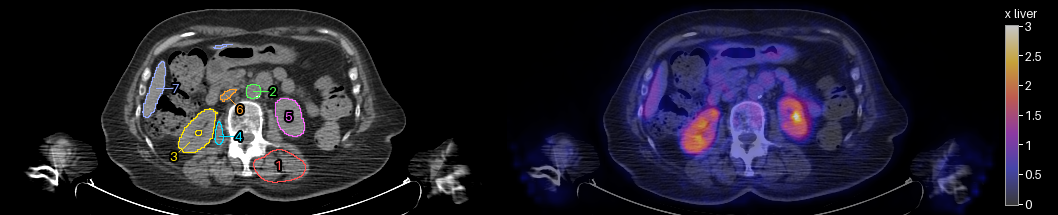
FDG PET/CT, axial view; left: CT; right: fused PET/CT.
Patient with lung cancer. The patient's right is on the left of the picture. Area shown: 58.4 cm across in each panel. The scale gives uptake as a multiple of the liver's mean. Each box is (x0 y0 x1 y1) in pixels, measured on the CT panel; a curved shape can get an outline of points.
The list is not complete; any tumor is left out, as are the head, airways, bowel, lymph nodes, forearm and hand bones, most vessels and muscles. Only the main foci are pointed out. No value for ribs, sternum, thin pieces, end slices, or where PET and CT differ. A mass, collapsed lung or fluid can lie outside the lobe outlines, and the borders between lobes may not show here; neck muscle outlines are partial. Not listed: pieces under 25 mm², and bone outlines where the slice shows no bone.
Abdominal level.
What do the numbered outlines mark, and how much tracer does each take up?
1: left deep back muscles, mean uptake 0.3 times the liver's
2: aorta
3: right kidney, mean uptake 1.8 times the liver's
4: right psoas
5: left kidney, mean uptake 1.7 times the liver's
6: inferior vena cava
7: liver, mean uptake on this slice 0.8 times the whole liver's mean
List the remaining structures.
Pancreas: (216 70 241 88); mean uptake 0.6 times the liver's
Stomach: (213 43 295 69); mean uptake 0.7 times the liver's
Right deep back muscles: (186 157 239 183); mean uptake 0.3 times the liver's
Left psoas: (267 111 280 139)
Right humerus: (34 166 57 183)
Vertebrae (parts of two levels): (228 101 277 156) and (234 147 257 175); mean uptake 0.7 times the liver's
Right ribs: (143 71 148 78) and (140 85 145 94) and (136 106 139 115) and (146 137 151 147)
Left ribs: (350 72 357 79) and (354 86 359 92) and (356 106 359 115) and (344 133 349 138)
Increased uptake in or close to the left kidney lies at (289 111 299 123); peak above 3 times the liver's mean, the top of the scale. On PET there is increased uptake at (192 135 201 147) and (197 121 203 127), in or next to the right kidney (highest among them: peak uptake 2.3 times the liver's mean).